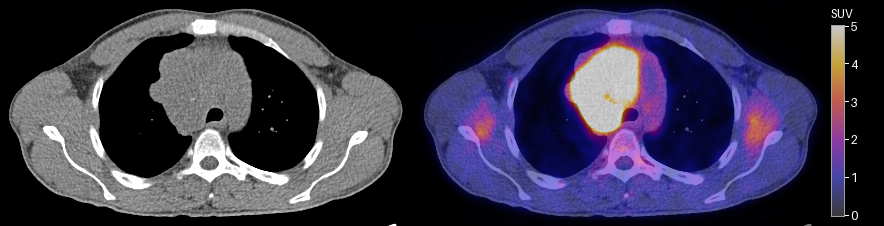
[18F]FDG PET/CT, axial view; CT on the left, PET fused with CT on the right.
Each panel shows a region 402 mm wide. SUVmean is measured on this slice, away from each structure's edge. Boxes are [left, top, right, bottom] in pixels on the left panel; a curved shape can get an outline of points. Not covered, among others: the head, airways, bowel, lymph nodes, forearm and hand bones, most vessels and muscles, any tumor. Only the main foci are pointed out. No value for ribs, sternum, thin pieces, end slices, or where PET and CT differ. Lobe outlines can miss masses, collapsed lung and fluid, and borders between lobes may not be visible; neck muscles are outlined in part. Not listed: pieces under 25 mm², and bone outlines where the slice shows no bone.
Thoracic level.
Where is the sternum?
At [192, 20, 219, 34].
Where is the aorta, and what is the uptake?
At [224, 60, 251, 127]; mean SUV 1.7.
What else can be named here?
Right ribs: [93, 80, 101, 107] and [91, 129, 103, 156] and [113, 171, 149, 189]
Left scapula: outline 358,131 366,132 366,136 362,141 354,144 349,149 341,167 317,181 310,191 309,198 290,202 291,198 308,189 315,181 334,170 340,164 345,156 351,137
Vertebra: outline 208,130 218,133 224,145 225,160 244,173 242,180 228,172 220,173 210,181 193,172 177,178 179,171 193,164 197,138; mean SUV 2.0
Right paraspinal muscles: [167, 176, 206, 202]; mean SUV 1.0
Left paraspinal muscles: [215, 176, 249, 201]; mean SUV 1.1
Lower lobe of the left lung: outline 235,153 246,154 283,168 280,170 264,170 248,164
Left ribs: [264, 39, 288, 58] and [318, 89, 324, 119] and [304, 143, 320, 167] and outline 227,147 244,163 286,179 283,182 270,182 247,173 229,159
Upper lobe of the left lung: [228, 37, 317, 168]; mean SUV 0.5
Right scapula: outline 46,126 52,126 59,132 72,161 98,179 114,196 113,199 106,198 102,186 68,160 61,143 45,132
Upper lobe of the right lung: [99, 34, 192, 176]; mean SUV 0.5
Increased uptake in the chest, right of the midline, next to the upper lobe of the right lung and the aorta covers [153, 42, 225, 135] (peak above the display maximum of SUV 5). A focus of increased uptake lies in the chest, left of the midline, next to the left scapula, at [332, 114, 354, 142]; SUV up to 3.6 here. A focus of increased uptake lies at the level of the chest, 14 cm right of the midline, next to the right scapula, at [62, 125, 72, 137]; SUV up to 3.3 here.